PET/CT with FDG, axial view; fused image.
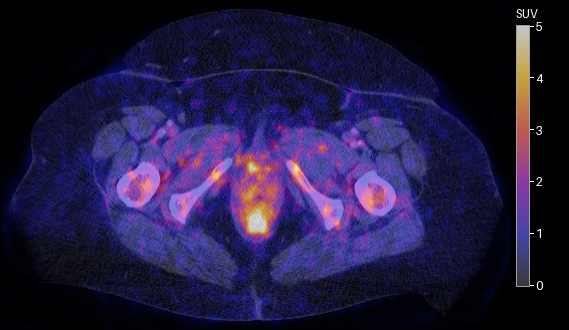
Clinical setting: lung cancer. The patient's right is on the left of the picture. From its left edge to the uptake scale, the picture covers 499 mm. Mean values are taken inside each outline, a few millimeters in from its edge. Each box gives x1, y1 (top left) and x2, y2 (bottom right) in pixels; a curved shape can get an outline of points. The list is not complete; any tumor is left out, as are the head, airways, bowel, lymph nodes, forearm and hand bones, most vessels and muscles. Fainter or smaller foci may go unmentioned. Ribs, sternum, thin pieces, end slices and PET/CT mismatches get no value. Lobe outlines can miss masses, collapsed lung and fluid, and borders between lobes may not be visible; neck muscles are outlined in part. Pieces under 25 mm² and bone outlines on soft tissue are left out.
Pelvis.
[{"structure": "left gluteus maximus", "location": "x1=276 y1=213 x2=419 y2=283", "uptake": "mean SUV 0.9"}, {"structure": "right gluteus maximus", "location": "x1=113 y1=213 x2=233 y2=283", "uptake": "mean SUV 0.8"}, {"structure": "left iliopsoas muscle", "location": "x1=359 y1=155 x2=372 y2=171"}, {"structure": "right iliopsoas muscle", "location": "x1=143 y1=144 x2=159 y2=162", "uptake": "mean SUV 0.9"}, {"structure": "left ischiopubic ramus and ischium", "location": "outline 287,161 298,166 320,195 339,200 343,211 332,228 325,226 322,213 300,188 287,168", "uptake": "mean SUV 2.1"}, {"structure": "right ischiopubic ramus and ischium", "location": "outline 227,158 232,160 230,165 196,198 184,222 177,220 171,212 171,197 201,186 214,167", "uptake": "mean SUV 1.9"}, {"structure": "left femur", "location": "x1=354 y1=171 x2=395 y2=215", "uptake": "mean SUV 2.1"}, {"structure": "right femur", "location": "x1=117 y1=162 x2=159 y2=206", "uptake": "mean SUV 2.0"}]
There is also increased uptake at x1=249 y1=211 x2=265 y2=230 (peak above the display maximum of SUV 5), outside the named organs.